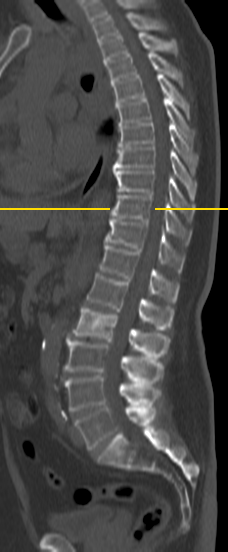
The yellow line on this side view shows where the following axial slice lies.
The line runs through the body of T10.
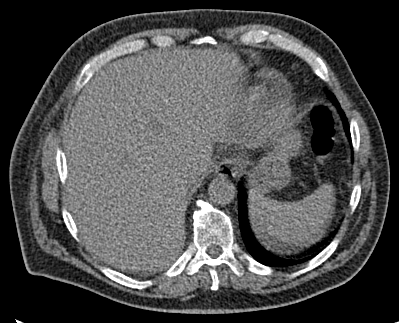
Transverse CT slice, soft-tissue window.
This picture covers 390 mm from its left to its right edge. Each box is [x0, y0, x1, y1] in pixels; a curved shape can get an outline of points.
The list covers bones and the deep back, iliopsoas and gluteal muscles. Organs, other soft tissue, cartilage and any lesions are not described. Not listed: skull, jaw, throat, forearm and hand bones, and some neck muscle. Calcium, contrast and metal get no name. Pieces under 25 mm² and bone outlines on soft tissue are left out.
| Structure | Location |
|---|---|
| part of T9 | [210, 269, 218, 290] |
| T10 vertebra | [187, 206, 242, 275] |
| left 6th rib | [316, 58, 328, 80] |
| left 7th rib | [350, 121, 359, 150] |
| left 8th rib | [350, 186, 359, 213] |
| left 9th rib | outline 332,243 335,243 334,250 320,264 303,273 290,276 305,269 316,255 319,255 |
| left 10th rib | [247, 257, 271, 274] |
| right 6th rib | [76, 64, 91, 88] |
| right 7th rib | [58, 151, 66, 182] |
| right 8th rib | [64, 211, 78, 240] |
| right 9th rib | outline 104,269 118,272 136,281 151,281 151,284 142,288 129,287 107,276 |
| right 10th rib | [166, 247, 194, 276] |
| left deep back muscles | [219, 269, 265, 290] |
| right deep back muscles | [163, 269, 209, 293] |